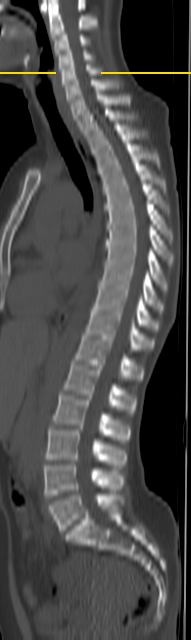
Sagittal CT along the spine; the yellow line, broken over the vertebra, marks the level of the next picture.
The slice is at C5.
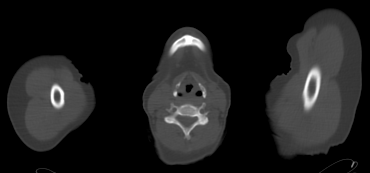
Axial CT, bone window.
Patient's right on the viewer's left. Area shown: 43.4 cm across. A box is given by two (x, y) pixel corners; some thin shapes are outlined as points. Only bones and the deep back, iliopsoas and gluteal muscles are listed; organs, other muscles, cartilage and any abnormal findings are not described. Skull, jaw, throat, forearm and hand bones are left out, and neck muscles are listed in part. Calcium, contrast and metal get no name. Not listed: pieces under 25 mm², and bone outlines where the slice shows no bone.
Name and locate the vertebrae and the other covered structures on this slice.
[{"structure": "C5 vertebra", "location": "(165, 103)-(207, 139)"}, {"structure": "left humerus", "location": "(302, 65)-(320, 110)"}, {"structure": "right humerus", "location": "(50, 84)-(64, 109)"}]